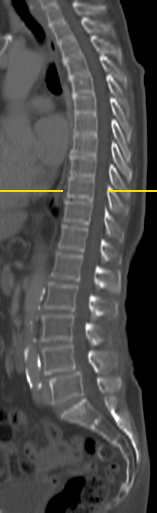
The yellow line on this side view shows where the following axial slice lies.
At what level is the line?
Level: T10.
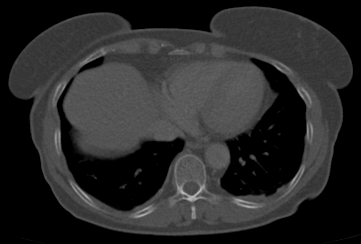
Axial CT, bone window.
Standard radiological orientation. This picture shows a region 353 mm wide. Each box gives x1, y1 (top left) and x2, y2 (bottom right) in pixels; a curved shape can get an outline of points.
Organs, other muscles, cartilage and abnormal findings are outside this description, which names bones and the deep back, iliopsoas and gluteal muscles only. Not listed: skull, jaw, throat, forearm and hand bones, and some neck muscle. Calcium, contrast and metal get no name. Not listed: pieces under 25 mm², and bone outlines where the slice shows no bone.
| Structure | Location |
|---|---|
| part of T9 | x1=191 y1=206 x2=195 y2=218 |
| T10 vertebra | x1=168 y1=155 x2=218 y2=206 |
| left 6th rib | x1=273 y1=62 x2=291 y2=74 |
| left 7th rib | x1=298 y1=87 x2=311 y2=106 |
| left 8th rib | x1=307 y1=122 x2=312 y2=143 |
| left 9th rib | x1=279 y1=165 x2=303 y2=198 |
| left 10th rib | x1=231 y1=198 x2=260 y2=208 |
| right 6th rib | x1=79 y1=50 x2=104 y2=66 |
| right 7th rib | x1=53 y1=82 x2=64 y2=104 |
| right 8th rib | x1=54 y1=130 x2=60 y2=154 |
| right 9th rib | x1=70 y1=182 x2=100 y2=209 |
| right 10th rib | x1=131 y1=204 x2=155 y2=217 |
| left deep back muscles | x1=198 y1=202 x2=243 y2=220 |
| right deep back muscles | x1=147 y1=202 x2=189 y2=223 |